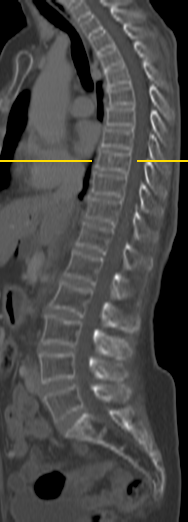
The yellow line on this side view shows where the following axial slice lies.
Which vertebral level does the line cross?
Level: T9.
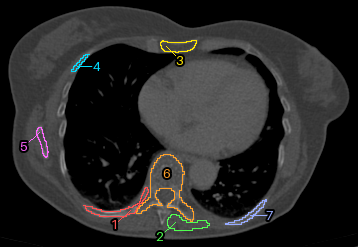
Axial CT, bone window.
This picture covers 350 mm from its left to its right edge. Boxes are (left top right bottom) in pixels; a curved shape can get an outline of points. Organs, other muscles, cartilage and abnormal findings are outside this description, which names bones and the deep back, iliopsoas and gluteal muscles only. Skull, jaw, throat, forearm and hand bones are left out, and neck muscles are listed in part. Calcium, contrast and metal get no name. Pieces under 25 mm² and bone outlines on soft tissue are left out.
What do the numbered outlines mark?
1: right 9th rib
2: left deep back muscles
3: sternum
4: right 4th rib
5: right scapula
6: T9 vertebra
7: left 9th rib
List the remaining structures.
Part of T8: (157 209 169 222)
Left 4th rib: (245 45 259 56)
Left 5th rib: (273 71 281 84)
Left 6th rib: (280 97 289 111)
Left 7th rib: (282 118 290 133)
Left 8th rib: (279 145 283 167)
Right 5th rib: (63 83 70 96)
Right 6th rib: (57 103 64 116)
Right 7th rib: (59 122 65 136)
Right 8th rib: (60 151 65 176)
Right deep back muscles: (128 211 158 228)